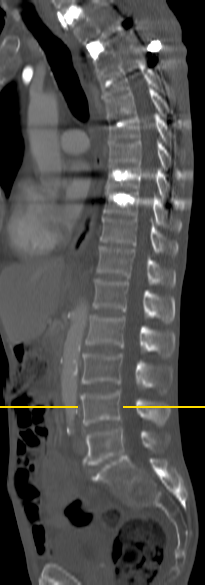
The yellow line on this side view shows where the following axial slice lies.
The line crosses the L4 vertebral body.
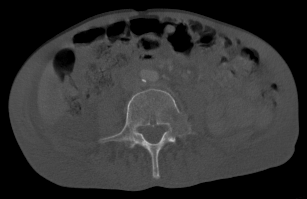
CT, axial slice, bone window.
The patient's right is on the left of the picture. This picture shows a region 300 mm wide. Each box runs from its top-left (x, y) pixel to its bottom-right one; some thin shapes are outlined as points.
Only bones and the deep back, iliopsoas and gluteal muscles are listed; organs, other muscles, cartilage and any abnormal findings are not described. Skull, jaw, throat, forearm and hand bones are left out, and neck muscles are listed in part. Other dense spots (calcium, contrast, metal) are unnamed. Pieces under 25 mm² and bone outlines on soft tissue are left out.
Structures:
- L4 vertebra: outline (148, 89) (169, 93) (190, 127) (189, 134) (177, 135) (175, 140) (167, 141) (161, 147) (156, 158) (156, 178) (153, 177) (150, 153) (143, 146) (136, 143) (130, 146) (130, 140) (100, 141) (122, 131) (127, 120) (128, 102) (136, 93)
- Left deep back muscles: (163, 143) to (221, 184)
- Right deep back muscles: (92, 149) to (149, 187)
- Left psoas: (180, 87) to (203, 126)
- Right psoas: (97, 92) to (121, 132)